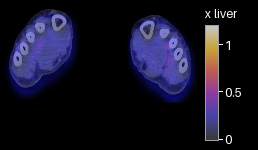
FDG PET/CT, axial view; PET fused with CT.
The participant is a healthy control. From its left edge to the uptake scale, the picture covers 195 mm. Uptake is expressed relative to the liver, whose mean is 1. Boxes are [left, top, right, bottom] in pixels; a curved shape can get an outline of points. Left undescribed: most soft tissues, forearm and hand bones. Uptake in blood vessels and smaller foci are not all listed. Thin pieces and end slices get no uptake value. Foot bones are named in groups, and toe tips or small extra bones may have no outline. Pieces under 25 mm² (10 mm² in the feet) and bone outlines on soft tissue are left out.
Ankle or foot level.
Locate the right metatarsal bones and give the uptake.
At [14, 32, 34, 66] and [51, 14, 65, 31] and [35, 22, 44, 32]; mean uptake 0.1 times the liver's.
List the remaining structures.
Left metatarsal bones: [169, 38, 186, 72] and [140, 21, 154, 39] and [160, 29, 168, 38]; mean uptake 0.1 times the liver's